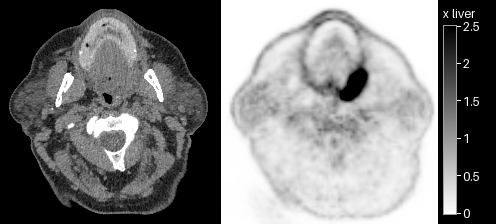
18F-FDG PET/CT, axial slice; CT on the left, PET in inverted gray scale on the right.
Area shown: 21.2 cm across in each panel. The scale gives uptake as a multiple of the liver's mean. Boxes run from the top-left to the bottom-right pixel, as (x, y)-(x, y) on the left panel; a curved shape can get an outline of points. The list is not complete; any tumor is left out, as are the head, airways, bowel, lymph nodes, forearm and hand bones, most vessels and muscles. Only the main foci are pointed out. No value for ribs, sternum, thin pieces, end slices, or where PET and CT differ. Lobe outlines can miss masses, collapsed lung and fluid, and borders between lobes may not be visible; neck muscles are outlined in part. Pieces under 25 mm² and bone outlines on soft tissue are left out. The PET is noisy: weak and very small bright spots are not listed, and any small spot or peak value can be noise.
Level of the upper cervical spine.
Cervical vertebrae (parts of two levels), outline (123, 114) (134, 117) (137, 127) (123, 155) (124, 169) (121, 170) (113, 167) (107, 151) (122, 149) (126, 133) (119, 128) (103, 130) (96, 137) (93, 133) (98, 120) and (87, 119)-(93, 132), about 1.0 x liver.
Increased uptake at the level of the upper neck, left of the midline, in front of the spine covers (87, 58)-(147, 101) (peak above the display maximum of 2.5 x liver).